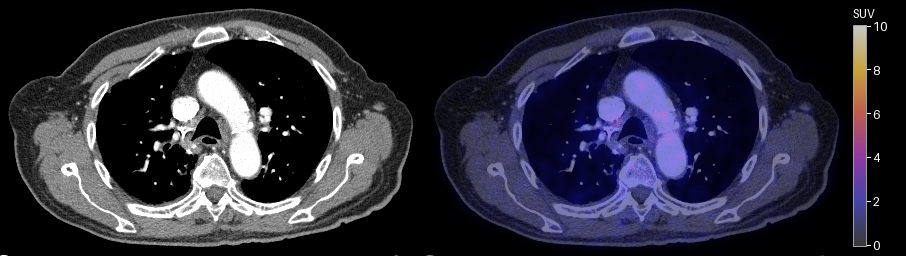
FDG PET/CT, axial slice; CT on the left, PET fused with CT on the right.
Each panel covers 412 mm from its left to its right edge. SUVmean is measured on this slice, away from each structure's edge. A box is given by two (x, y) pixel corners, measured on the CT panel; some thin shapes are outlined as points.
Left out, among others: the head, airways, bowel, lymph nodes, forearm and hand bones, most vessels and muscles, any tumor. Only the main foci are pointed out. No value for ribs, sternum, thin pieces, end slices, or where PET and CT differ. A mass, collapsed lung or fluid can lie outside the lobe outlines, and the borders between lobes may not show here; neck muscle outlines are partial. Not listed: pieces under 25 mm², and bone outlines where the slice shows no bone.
Chest.
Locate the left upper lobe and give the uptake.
At (207, 41)-(332, 157); SUVmean about 0.6.
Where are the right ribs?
At (128, 50)-(160, 75) and (91, 84)-(107, 108) and (88, 124)-(95, 149) and (96, 161)-(112, 188) and outline (194, 184) (199, 188) (196, 198) (169, 217) (131, 211) (130, 206) (133, 204) (165, 207) (177, 203) (192, 191).
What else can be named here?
Left deep back muscles: (222, 209)-(249, 225); SUVmean about 0.9
Right upper lobe: (96, 53)-(197, 203); SUVmean about 0.8
Right deep back muscles: (182, 209)-(210, 226); SUVmean about 1.4
Aorta: (198, 72)-(260, 177); SUVmean about 2.1
Right scapula: outline (67, 163) (74, 163) (76, 165) (81, 187) (90, 200) (97, 206) (128, 220) (133, 225) (134, 231) (117, 229) (118, 222) (116, 218) (92, 204) (86, 198) (79, 187) (77, 178) (73, 175) (63, 173) (62, 166); SUVmean about 1.1
Left ribs: (265, 33)-(283, 45) and (315, 61)-(335, 89) and (333, 109)-(340, 140) and (315, 156)-(329, 182) and outline (233, 185) (239, 194) (257, 203) (280, 203) (295, 198) (297, 203) (280, 211) (260, 214) (231, 195) (230, 188)
Vertebrae (parts of two levels): (195, 153)-(232, 186) and (178, 193)-(210, 215) and (218, 193)-(230, 203) and (207, 203)-(226, 220) and (233, 204)-(250, 214); SUVmean about 2.1
Left lower lobe: (242, 149)-(318, 202); SUVmean about 0.7
Left scapula: outline (354, 153) (362, 155) (362, 161) (351, 164) (347, 178) (340, 187) (312, 208) (312, 218) (290, 222) (296, 211) (313, 205) (339, 185) (345, 177) (347, 159)
Right lower lobe: (181, 176)-(189, 193)
Sternum: (193, 26)-(229, 46)